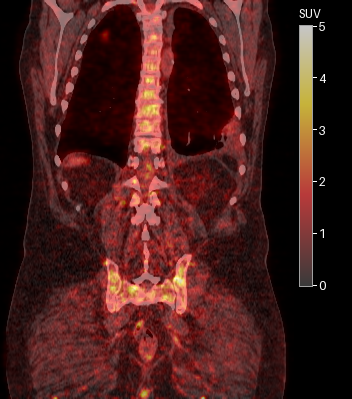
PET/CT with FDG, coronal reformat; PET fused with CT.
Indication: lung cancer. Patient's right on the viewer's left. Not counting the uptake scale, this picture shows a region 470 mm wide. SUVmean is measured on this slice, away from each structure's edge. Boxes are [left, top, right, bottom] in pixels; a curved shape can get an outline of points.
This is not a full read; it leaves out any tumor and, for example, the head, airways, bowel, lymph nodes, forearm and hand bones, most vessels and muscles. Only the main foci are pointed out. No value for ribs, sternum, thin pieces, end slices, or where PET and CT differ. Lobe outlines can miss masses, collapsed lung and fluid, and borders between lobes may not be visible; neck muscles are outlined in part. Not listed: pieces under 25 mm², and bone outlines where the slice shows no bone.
The plane lies in the back part of the trunk.
The liver is at [68, 157, 82, 166]. Left lower lobe [167, 47, 232, 154] and [216, 142, 221, 147]: SUVmean 0.5. Right lower lobe [57, 58, 140, 166]: SUVmean 0.4. The left upper lobe is at [172, 9, 221, 63], SUVmean 0.5. The right upper lobe is at [82, 6, 140, 66], SUVmean 0.5. Aorta at [161, 49, 173, 78]. Left deep back muscles, [150, 204, 189, 267], SUVmean 1.2. Right deep back muscles, [100, 208, 140, 276], SUVmean 1.0. Left gluteus maximus [180, 290, 258, 398]: SUVmean 0.8. The right gluteus maximus is at [35, 279, 115, 398], SUVmean 0.8. The left gluteus medius is at [187, 260, 212, 297], SUVmean 1.2. Right gluteus medius: [97, 270, 104, 284]. Left ilium [173, 255, 190, 312]: SUVmean 2.5. Right ilium, [106, 259, 120, 312], SUVmean 2.3. The sacrum is at [116, 272, 175, 310], SUVmean 2.3. Left scapula, outline 224,0 240,0 238,21 242,41 242,63 248,84 248,95 244,93 245,82 241,66 240,36 237,21 233,11 230,10, SUVmean 1.0. The right scapula is at outline 44,0 54,0 55,5 60,7 62,11 73,11 74,13 74,16 66,22 61,32 56,56 54,104 51,104 50,92 54,78 55,58 61,26 53,9, SUVmean 0.6. The vertebrae (parts of 16 levels) are at [138, 0, 149, 14] and [154, 0, 163, 12] and [142, 15, 162, 29] and [144, 30, 162, 44] and [143, 45, 161, 59] and [141, 60, 159, 74] and [138, 75, 160, 87] and [135, 88, 162, 102] and [135, 103, 160, 119] and [134, 120, 160, 136] and [134, 139, 160, 153] and [133, 157, 137, 168] and [154, 157, 157, 168] and [123, 176, 139, 190] and [149, 176, 167, 190] and [130, 191, 159, 224] and [150, 195, 151, 201] and [131, 217, 133, 222] and [156, 217, 159, 224] and [142, 225, 148, 239] and [144, 244, 148, 258] and [144, 260, 146, 269], SUVmean 2.2. Right ribs at outline 117,0 132,1 130,3 116,3 115,5 109,6 108,8 101,10 107,2 116,2 and [136, 13, 140, 20] and [87, 19, 94, 27] and [81, 36, 86, 44] and [75, 51, 81, 59] and [72, 67, 77, 76] and [66, 82, 72, 93] and [62, 101, 67, 113] and [56, 126, 60, 136] and [54, 155, 59, 166] and [128, 157, 132, 166] and [62, 182, 66, 188] and [76, 204, 80, 211]. The left ribs are at [169, 0, 182, 1] and [186, 0, 201, 8] and [162, 11, 165, 18] and [209, 19, 215, 25] and [219, 36, 224, 44] and [223, 52, 228, 63] and [227, 71, 233, 81] and [231, 88, 237, 98] and [235, 107, 240, 119] and [240, 135, 245, 145] and [160, 159, 163, 166] and [239, 165, 243, 173] and [229, 197, 235, 203].